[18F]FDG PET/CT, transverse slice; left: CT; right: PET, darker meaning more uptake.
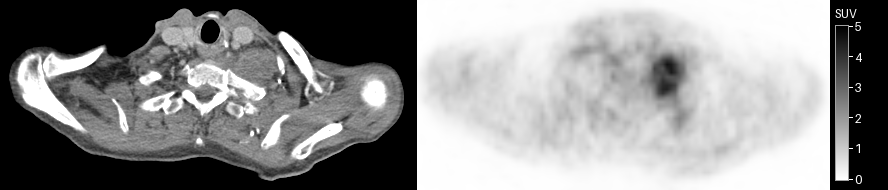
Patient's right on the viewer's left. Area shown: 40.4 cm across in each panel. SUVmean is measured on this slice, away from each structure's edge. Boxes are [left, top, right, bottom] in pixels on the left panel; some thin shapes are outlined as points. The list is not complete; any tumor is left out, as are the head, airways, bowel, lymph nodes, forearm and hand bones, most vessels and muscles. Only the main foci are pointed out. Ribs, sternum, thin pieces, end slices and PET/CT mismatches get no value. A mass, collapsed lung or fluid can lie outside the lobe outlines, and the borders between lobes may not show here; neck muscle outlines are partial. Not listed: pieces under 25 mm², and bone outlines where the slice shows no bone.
The slice passes through the thoracic inlet.
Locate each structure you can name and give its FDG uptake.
Right thyroid lobe: [183, 27, 194, 46]. Left deep back muscles, [208, 110, 238, 140], SUVmean 0.9. Right deep back muscles, [166, 107, 195, 137], SUVmean 1.2. The left clavicle is at outline 280,32 288,35 305,55 318,79 314,87 279,39, SUVmean 0.7. Right clavicle: [43, 47, 102, 75]. The left humerus is at [357, 76, 387, 113], SUVmean 0.5. Left scapula, outline 332,123 340,123 341,130 316,142 302,157 291,154 298,144 and [314, 78, 346, 102] and [263, 121, 279, 146], SUVmean 0.9. Right scapula, outline 29,55 40,57 45,85 84,130 26,101 18,72 22,61 and [118, 108, 126, 131], SUVmean 0.8. Vertebrae (parts of two levels) [183, 64, 236, 115] and [183, 90, 192, 95] and [163, 98, 182, 112] and [226, 102, 242, 115]: SUVmean 1.7. The right ribs are at [140, 72, 161, 85] and [143, 92, 173, 109]. Left ribs: [238, 80, 264, 99] and [244, 97, 256, 111].
A focus of increased uptake lies in the lower neck, left of the midline, next to a left rib, at [234, 55, 266, 97]; peak SUV 4.6 in this picture.